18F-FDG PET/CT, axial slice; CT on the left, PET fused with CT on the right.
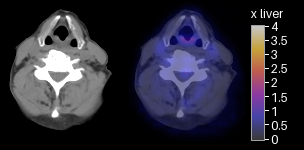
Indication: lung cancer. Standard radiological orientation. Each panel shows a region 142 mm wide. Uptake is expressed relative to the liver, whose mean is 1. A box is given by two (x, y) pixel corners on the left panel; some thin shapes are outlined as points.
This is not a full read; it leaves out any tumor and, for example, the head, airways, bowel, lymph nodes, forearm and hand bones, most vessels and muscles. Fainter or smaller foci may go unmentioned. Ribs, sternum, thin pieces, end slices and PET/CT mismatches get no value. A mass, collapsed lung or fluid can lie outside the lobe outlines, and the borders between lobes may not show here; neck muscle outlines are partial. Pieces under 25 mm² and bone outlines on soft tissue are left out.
Level of the lower cervical spine.
Left deep back muscles (part): (63, 89)-(79, 109). The right deep back muscles (part) are at (35, 92)-(46, 104). Cervical vertebrae (parts of two levels), (35, 51)-(82, 94) and (52, 111)-(57, 116), mean uptake 0.5 times the liver's.